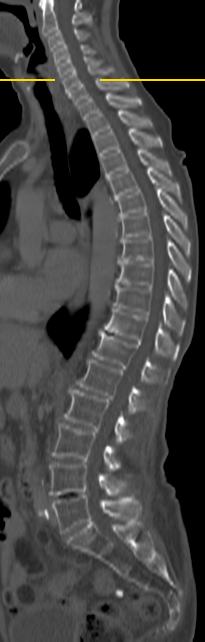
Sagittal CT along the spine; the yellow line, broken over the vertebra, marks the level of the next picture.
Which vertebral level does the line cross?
The slice is at C6.
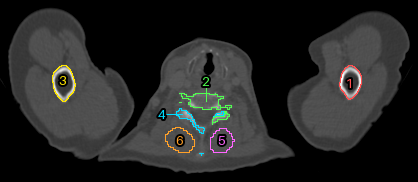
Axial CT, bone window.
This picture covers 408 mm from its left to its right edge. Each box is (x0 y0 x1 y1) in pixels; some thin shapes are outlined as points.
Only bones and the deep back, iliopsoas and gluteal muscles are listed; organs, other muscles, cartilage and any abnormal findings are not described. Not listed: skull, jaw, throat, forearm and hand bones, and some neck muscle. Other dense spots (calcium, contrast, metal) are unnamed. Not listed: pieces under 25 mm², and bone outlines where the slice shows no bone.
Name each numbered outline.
1: left humerus
2: C6 vertebra
3: right humerus
4: C7 vertebra
5: left deep back muscles (part)
6: right deep back muscles (part)